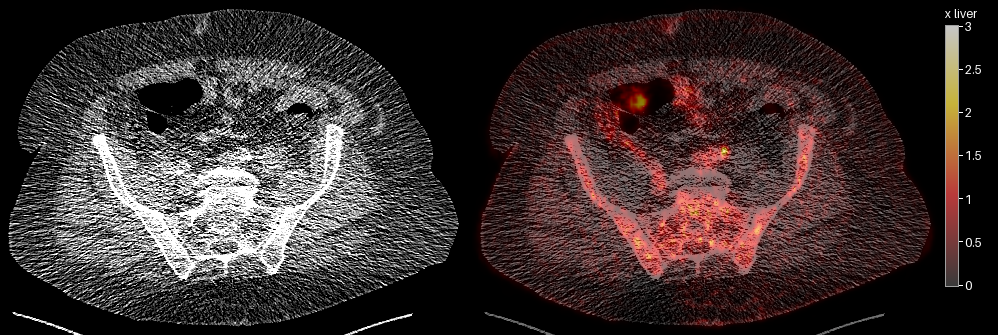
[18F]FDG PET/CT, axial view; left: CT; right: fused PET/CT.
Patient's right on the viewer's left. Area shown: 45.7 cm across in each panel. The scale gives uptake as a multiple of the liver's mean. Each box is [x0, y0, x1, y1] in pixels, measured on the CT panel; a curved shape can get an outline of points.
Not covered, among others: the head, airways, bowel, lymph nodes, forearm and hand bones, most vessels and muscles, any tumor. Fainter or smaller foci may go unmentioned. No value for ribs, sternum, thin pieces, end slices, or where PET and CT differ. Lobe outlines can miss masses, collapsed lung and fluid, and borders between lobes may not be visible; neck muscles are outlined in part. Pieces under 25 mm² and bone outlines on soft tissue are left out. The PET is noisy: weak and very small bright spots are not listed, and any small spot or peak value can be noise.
Pelvis.
| Structure | Location | Uptake |
|---|---|---|
| left iliac artery | [234, 147, 252, 161] | - |
| right iliac artery | [176, 159, 188, 174] | - |
| left iliac vein | [219, 151, 239, 166] | - |
| right iliac vein | [177, 173, 191, 195] | - |
| left deep back muscles | [234, 259, 258, 275] | mean uptake 0.3 times the liver's |
| right deep back muscles | [197, 261, 221, 278] | mean uptake 0.2 times the liver's |
| left gluteus maximus | [291, 228, 366, 268] | mean uptake 0.2 times the liver's |
| right gluteus maximus | [57, 232, 165, 280] | mean uptake 0.3 times the liver's |
| left gluteus medius | [293, 150, 373, 249] | mean uptake 0.3 times the liver's |
| right gluteus medius | outline 71,158 81,159 88,186 98,201 153,239 151,251 142,251 104,227 77,226 61,217 57,207 58,182 61,171 | mean uptake 0.3 times the liver's |
| right gluteus minimus | outline 86,151 96,156 111,192 127,211 120,211 98,195 83,158 | mean uptake 0.2 times the liver's |
| left iliopsoas | [257, 128, 327, 203] | mean uptake 0.2 times the liver's |
| right iliopsoas | [112, 144, 176, 207] | mean uptake 0.2 times the liver's |
| left ilium | outline 328,124 341,127 343,132 344,145 336,175 294,226 285,243 279,268 270,274 260,259 263,245 275,230 283,208 300,203 324,179 | mean uptake 0.9 times the liver's |
| right ilium | outline 98,134 105,136 130,192 163,214 170,231 191,259 194,265 185,278 174,272 143,222 114,194 100,155 92,143 | mean uptake 0.9 times the liver's |
| sacrum | [166, 186, 281, 266] | mean uptake 0.9 times the liver's |
| vertebra | [213, 167, 241, 177] | - |
Further areas of uptake in the abdomen or pelvis: [166, 99, 171, 104]; peak uptake 2.2 times the liver's mean.